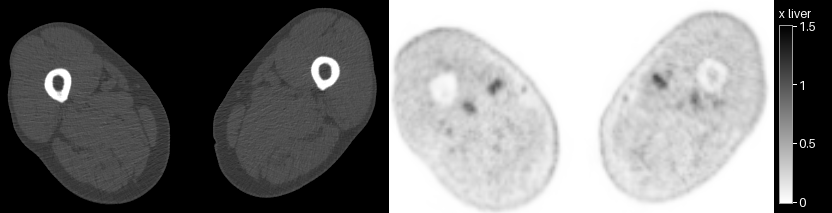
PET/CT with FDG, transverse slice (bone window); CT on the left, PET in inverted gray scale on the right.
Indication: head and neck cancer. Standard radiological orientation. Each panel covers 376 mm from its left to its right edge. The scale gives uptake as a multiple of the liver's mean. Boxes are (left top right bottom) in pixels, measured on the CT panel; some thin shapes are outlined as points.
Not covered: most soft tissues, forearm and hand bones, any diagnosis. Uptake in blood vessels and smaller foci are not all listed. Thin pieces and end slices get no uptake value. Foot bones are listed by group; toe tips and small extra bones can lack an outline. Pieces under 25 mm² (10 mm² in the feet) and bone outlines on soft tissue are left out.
Thighs.
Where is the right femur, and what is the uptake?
At (43 67 71 103); mean uptake 0.1 times the liver's.
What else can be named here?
Left femur: (310 55 340 90); mean uptake 0.2 times the liver's